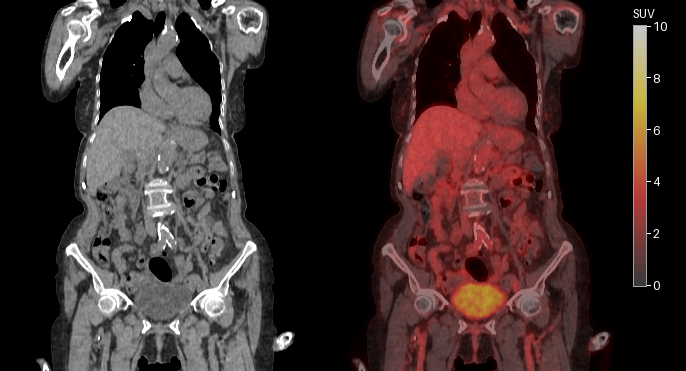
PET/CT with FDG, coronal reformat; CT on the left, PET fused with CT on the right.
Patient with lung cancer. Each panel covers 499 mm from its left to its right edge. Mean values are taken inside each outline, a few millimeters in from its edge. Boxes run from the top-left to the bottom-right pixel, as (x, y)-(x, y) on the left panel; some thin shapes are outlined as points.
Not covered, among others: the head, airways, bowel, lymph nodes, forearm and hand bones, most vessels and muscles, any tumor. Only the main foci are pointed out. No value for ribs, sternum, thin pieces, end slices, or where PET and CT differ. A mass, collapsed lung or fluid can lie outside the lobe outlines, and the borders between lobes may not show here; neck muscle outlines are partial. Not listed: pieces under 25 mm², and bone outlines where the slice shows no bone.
The plane lies in the middle of the trunk.
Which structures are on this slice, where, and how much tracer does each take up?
Anatomy and uptake:
Left adrenal: (176, 155)-(182, 164)
Bladder: (134, 283)-(190, 319); SUV up to 6.7 here
Liver: (86, 105)-(166, 196); mean SUV 3.2
Lower lobe of the left lung: (210, 121)-(219, 133)
Lower lobe of the right lung: outline (110, 98) (126, 98) (133, 102) (139, 102) (140, 106) (125, 103) (115, 104) (110, 106) (99, 119) (100, 102)
Middle lobe of the right lung: (100, 76)-(143, 101); mean SUV 0.6, well below the liver
Upper lobe of the left lung: (175, 14)-(220, 124); mean SUV 0.5, well below the liver
Upper lobe of the right lung: (100, 12)-(151, 80); mean SUV 0.5, well below the liver
Pancreas: (190, 155)-(203, 163); mean SUV 1.9, below the liver
Stomach with its contents: (173, 128)-(207, 150); mean SUV 2.6, below the liver
Heart muscle: outline (185, 86) (199, 86) (209, 95) (212, 110) (203, 124) (197, 124) (196, 126) (185, 124) (177, 119) (171, 110) (172, 104) (186, 120) (190, 121) (199, 121) (206, 115) (207, 100) (204, 95) (196, 89) (181, 90); mean SUV 1.8, below the liver
Right atrium: (138, 81)-(168, 117); mean SUV 2.7, below the liver
Left ventricle: (170, 90)-(206, 120); mean SUV 2.4, below the liver
Right ventricle: (166, 111)-(173, 117)
Aorta: (157, 141)-(174, 170) and (155, 32)-(175, 59) and (153, 69)-(173, 97) and (157, 225)-(170, 236); mean SUV 2.8, similar to the liver
Left common iliac artery: (166, 236)-(174, 249)
Left iliac artery: (199, 280)-(201, 284)
Right common iliac artery: (157, 237)-(165, 249)
Right iliac artery: (119, 269)-(122, 275)
Left external iliac or femoral vein: (197, 283)-(201, 291)
Right external iliac vein: (120, 276)-(124, 286)
IVC: (136, 146)-(154, 178) and (144, 216)-(154, 231); mean SUV 2.7, below the liver
Pulmonary artery: (162, 56)-(181, 76); mean SUV 2.7, below the liver
Left gluteus medius: (247, 258)-(257, 291); mean SUV 0.8
Left gluteus minimus: (232, 262)-(248, 294); mean SUV 0.7
Right gluteus minimus: (71, 260)-(84, 282)
Left iliopsoas muscle: outline (240, 251) (240, 256) (235, 265) (224, 274) (218, 284) (214, 287) (206, 287) (204, 284) (205, 274) (214, 273) (225, 266) and (219, 309)-(232, 326); mean SUV 1.1
Right iliopsoas muscle: (91, 264)-(117, 287) and (87, 308)-(102, 324); mean SUV 1.0
Left iliac bone and acetabulum: outline (247, 241) (251, 241) (255, 249) (244, 258) (237, 270) (230, 276) (226, 294) (223, 296) (214, 294) (208, 299) (204, 308) (194, 310) (190, 305) (193, 299) (200, 292) (218, 286) (238, 261); mean SUV 1.2
Left pubis: (169, 320)-(178, 333)
Right iliac bone and acetabulum: outline (71, 243) (76, 244) (81, 256) (93, 269) (101, 284) (105, 288) (118, 290) (125, 295) (131, 302) (129, 307) (118, 308) (108, 296) (95, 291) (91, 274) (80, 265) (75, 257) (71, 254) (66, 254) (66, 248); mean SUV 1.2
Right pubis: (142, 320)-(150, 333)
Left clavicle: (211, 0)-(223, 6)
Right clavicle: (76, 0)-(96, 8)
Left femur: (204, 297)-(224, 315); mean SUV 0.6
Right femur: (98, 295)-(115, 314); mean SUV 0.6
Left humerus: (236, 7)-(261, 32); mean SUV 0.5
Right humerus: (56, 19)-(85, 80); mean SUV 0.6
Left scapula: (223, 5)-(233, 13)
Right scapula: (81, 9)-(99, 41) and (62, 7)-(74, 17); mean SUV 1.7
Vertebrae (parts of three levels): (149, 179)-(165, 185) and (145, 190)-(170, 208) and (155, 213)-(162, 215); mean SUV 1.8
Right ribs: (121, 16)-(130, 24) and (109, 35)-(112, 43) and (99, 60)-(101, 66) and (96, 76)-(98, 82) and (97, 90)-(98, 97) and (96, 102)-(99, 110) and (94, 116)-(97, 124) and (90, 134)-(93, 141) and (83, 156)-(85, 166)
Left ribs: (191, 18)-(199, 31) and (209, 42)-(211, 48) and (219, 63)-(221, 73) and (221, 81)-(223, 89) and (221, 95)-(224, 104) and (220, 105)-(223, 115) and (219, 120)-(222, 129) and (224, 141)-(228, 148) and (230, 162)-(232, 173) and (233, 192)-(234, 196)